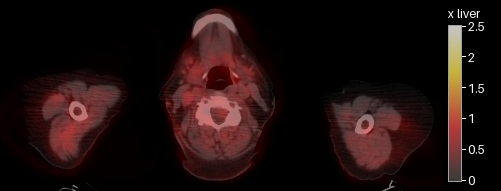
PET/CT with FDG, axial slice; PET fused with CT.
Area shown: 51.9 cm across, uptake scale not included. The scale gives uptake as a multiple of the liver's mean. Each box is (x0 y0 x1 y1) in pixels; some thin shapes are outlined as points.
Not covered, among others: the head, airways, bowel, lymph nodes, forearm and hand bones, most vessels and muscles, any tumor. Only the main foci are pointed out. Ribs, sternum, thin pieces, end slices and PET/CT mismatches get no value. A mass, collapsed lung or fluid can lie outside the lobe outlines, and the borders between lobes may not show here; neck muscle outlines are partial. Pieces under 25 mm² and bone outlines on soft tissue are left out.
Level of the middle cervical spine.
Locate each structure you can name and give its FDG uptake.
Anatomy and uptake:
- Left humerus: (356 114 374 133); about 0.4 x liver
- Right humerus: (69 101 86 120); about 0.5 x liver
- Cervical vertebrae (parts of two levels): (196 97 240 129) and (212 122 219 127)